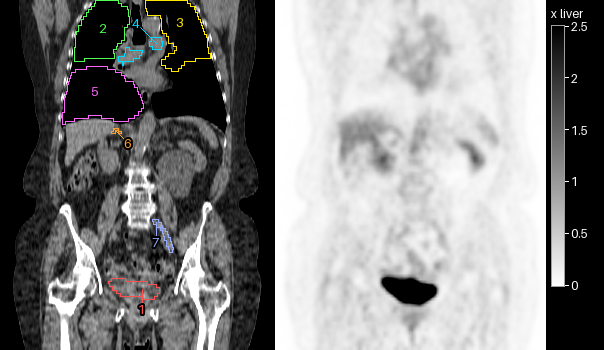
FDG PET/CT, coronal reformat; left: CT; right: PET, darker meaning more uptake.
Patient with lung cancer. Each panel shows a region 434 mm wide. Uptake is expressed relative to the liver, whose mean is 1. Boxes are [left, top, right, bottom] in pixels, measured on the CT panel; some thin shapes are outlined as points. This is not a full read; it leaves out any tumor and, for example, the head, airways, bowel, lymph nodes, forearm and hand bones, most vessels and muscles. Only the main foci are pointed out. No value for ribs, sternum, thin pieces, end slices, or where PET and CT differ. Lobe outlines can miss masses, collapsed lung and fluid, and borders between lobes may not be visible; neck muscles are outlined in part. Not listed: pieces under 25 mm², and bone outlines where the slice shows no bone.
The plane lies in the middle of the trunk.
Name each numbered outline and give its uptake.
1: urinary bladder, peak over 2.5 x liver, where the scale ends
2: right upper lobe, mean uptake 0.2 times the liver's
3: left upper lobe, mean uptake 0.2 times the liver's
4: pulmonary artery, mean uptake 0.8 times the liver's
5: right lower lobe, mean uptake 0.2 times the liver's
6: right adrenal gland
7: left iliac vein
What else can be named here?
Left adrenal gland: [162, 128, 167, 133]
Left kidney: [172, 141, 206, 180]
Right kidney: [97, 141, 118, 174]; mean uptake 1.3 times the liver's
Liver: [64, 119, 113, 165]; mean uptake on this slice 1.1 times the whole liver's mean
Left lower lobe: [152, 59, 225, 130]; mean uptake 0.2 times the liver's
Right middle lobe: [72, 59, 113, 71]
Spleen: outline 178,116 198,116 199,119 203,119 217,137 217,149 212,149 209,146 207,137 201,133 197,124 193,124 192,121 177,121; mean uptake 0.5 times the liver's
Left atrium: [131, 62, 161, 86]; mean uptake 0.9 times the liver's
Aorta: [135, 109, 154, 158] and [144, 19, 159, 30]; mean uptake 0.8 times the liver's
Right iliac vein: outline 118,219 121,219 120,227 118,228 115,236 112,237 112,240 109,243 108,237 110,236 112,228 114,227
Left gluteus medius: [207, 209, 230, 277]; mean uptake 0.3 times the liver's
Right gluteus medius: [42, 216, 65, 280]; mean uptake 0.3 times the liver's
Left gluteus minimus: [200, 241, 213, 280]
Right gluteus minimus: outline 67,237 72,237 74,244 76,253 74,265 69,274 57,277 57,275 62,274 67,265
Left iliopsoas: outline 157,175 164,184 165,190 173,203 176,219 175,233 180,234 190,222 198,222 195,240 186,252 179,252 173,234 165,227 160,218; mean uptake 0.2 times the liver's
Right iliopsoas: outline 111,187 117,187 118,208 110,230 104,237 98,252 94,255 92,250 78,236 75,225 78,228 88,228 89,231 97,230 100,212; mean uptake 0.3 times the liver's
Left ilium and acetabulum: outline 204,203 210,203 211,208 200,234 199,265 203,274 202,277 198,277 197,274 189,274 182,283 178,284 177,293 174,293 174,287 182,268 185,253 195,243 198,236 203,218 202,209; mean uptake 0.4 times the liver's
Left inferior pubic (ischiopubic) ramus: [149, 306, 157, 321]
Right ilium and acetabulum: outline 64,203 69,206 70,215 80,240 91,250 102,287 101,293 99,293 98,287 95,286 94,281 88,274 75,274 77,253 74,237 67,224 67,219 60,211; mean uptake 0.4 times the liver's
Right inferior pubic (ischiopubic) ramus: [116, 309, 124, 321]
Left femur: [181, 275, 229, 349]; mean uptake 0.3 times the liver's
Right femur: [48, 272, 95, 349]; mean uptake 0.3 times the liver's
Vertebrae (parts of three levels): [127, 169, 152, 186] and [125, 191, 154, 205] and [123, 206, 154, 227]; mean uptake 0.5 times the liver's
Right ribs: [84, 3, 90, 8] and [77, 16, 80, 21] and [72, 31, 74, 36] and [69, 50, 72, 55] and [67, 62, 71, 68] and [64, 78, 67, 86] and [61, 94, 63, 102] and [59, 112, 61, 121] and [59, 134, 61, 140]
Left ribs: [195, 6, 199, 11] and [203, 19, 206, 27] and [208, 34, 211, 43] and [211, 53, 214, 61] and [217, 72, 219, 80] and [222, 94, 225, 102] and [226, 116, 229, 124] and [224, 141, 225, 146]